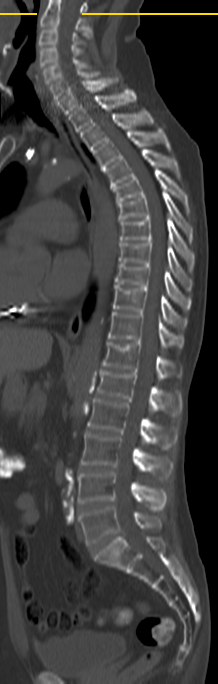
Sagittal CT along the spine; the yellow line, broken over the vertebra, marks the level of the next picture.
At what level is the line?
The slice is at C2.
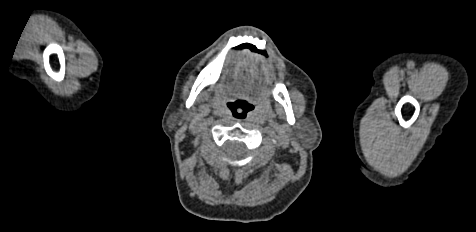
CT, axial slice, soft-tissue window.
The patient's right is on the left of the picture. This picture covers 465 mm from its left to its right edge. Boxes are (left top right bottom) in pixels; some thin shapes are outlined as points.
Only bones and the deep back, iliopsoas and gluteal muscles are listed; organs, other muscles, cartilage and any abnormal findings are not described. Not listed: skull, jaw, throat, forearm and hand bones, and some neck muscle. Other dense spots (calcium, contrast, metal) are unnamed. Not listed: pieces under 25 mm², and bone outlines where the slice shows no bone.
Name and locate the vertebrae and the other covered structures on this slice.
Part of C1 at (234 157 250 165). C2 at (211 123 261 147). Left humerus: (395 95 418 127). The right humerus is at (43 42 64 81).